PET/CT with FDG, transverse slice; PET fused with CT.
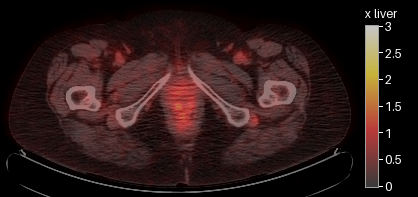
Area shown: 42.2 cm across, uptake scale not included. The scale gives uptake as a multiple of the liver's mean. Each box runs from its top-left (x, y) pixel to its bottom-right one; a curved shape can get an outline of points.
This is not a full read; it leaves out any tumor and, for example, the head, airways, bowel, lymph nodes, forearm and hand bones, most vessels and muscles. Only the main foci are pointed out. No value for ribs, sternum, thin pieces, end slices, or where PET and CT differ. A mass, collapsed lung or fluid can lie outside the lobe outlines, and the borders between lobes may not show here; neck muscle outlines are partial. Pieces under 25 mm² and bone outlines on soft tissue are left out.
The slice passes through the pelvis.
The left gluteus maximus is at (225, 116) to (300, 164), about 0.2 x liver. Right gluteus maximus (64, 121) to (148, 166): about 0.2 x liver. Left iliopsoas muscle at (259, 71) to (268, 81). Right iliopsoas muscle: (91, 76) to (99, 85). The left ischiopubic ramus and ischium are at outline (188, 68) (221, 99) (246, 109) (249, 115) (247, 122) (240, 126) (229, 122) (214, 102) (190, 80), about 0.3 x liver. The right ischiopubic ramus and ischium are at outline (167, 74) (168, 79) (140, 108) (134, 121) (128, 126) (122, 126) (116, 118) (116, 111) (138, 101), about 0.3 x liver. Left femur (259, 80) to (295, 106): about 0.4 x liver. The right femur is at (66, 86) to (99, 110), about 0.4 x liver.